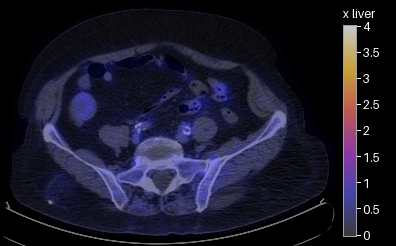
FDG PET/CT, transverse slice; fused image.
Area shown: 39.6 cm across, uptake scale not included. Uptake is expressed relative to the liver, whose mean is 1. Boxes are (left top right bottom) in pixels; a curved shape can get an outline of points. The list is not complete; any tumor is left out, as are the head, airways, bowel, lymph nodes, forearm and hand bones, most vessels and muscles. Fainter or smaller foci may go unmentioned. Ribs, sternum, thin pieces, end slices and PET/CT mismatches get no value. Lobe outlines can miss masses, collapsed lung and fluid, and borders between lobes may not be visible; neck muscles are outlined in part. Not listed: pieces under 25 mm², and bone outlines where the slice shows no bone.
The slice passes through the pelvis.
Outlined structures:
- Left iliac artery: (181 125 190 134)
- Right iliac artery: (135 122 149 131)
- Left iliac vein: (176 132 188 143)
- Right iliac vein: (131 134 139 143)
- Left deep back muscles: (166 192 191 214); mean uptake 0.4 times the liver's
- Right deep back muscles: (128 192 156 214); mean uptake 0.4 times the liver's
- Left gluteus maximus: (211 186 244 208); mean uptake 0.2 times the liver's
- Right gluteus maximus: (102 204 110 209)
- Left gluteus medius: outline 279,131 283,134 283,141 272,159 233,184 224,188 216,187 217,180 229,162; mean uptake 0.3 times the liver's
- Right gluteus medius: outline 48,145 89,169 102,181 108,194 100,195 79,182 53,159 47,150; mean uptake 0.3 times the liver's
- Left iliacus: outline 263,124 265,126 262,132 246,144 219,155 211,153 227,141 242,138
- Left psoas: (192 118 215 142); mean uptake 0.3 times the liver's
- Right psoas: (100 126 128 148); mean uptake 0.3 times the liver's
- Right iliacus: (78 150 104 165)
- Left ilium: outline 278,110 285,116 283,126 272,136 229,158 212,183 206,206 198,211 197,189 210,161 232,154 250,144 262,134; mean uptake 0.7 times the liver's
- Right ilium: outline 48,123 70,150 114,176 127,199 121,209 116,206 104,180 94,169 51,141 45,140 43,130; mean uptake 0.5 times the liver's
- Sacrum: (116 153 208 195); mean uptake 0.6 times the liver's
- Vertebra: (138 138 179 149)